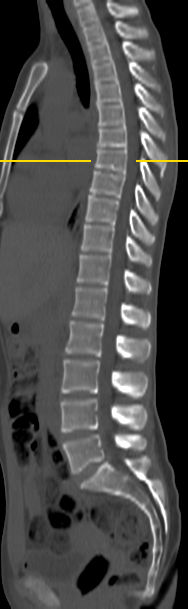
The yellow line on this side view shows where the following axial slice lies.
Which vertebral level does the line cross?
The line runs through the body of T8.
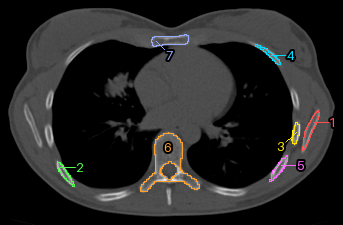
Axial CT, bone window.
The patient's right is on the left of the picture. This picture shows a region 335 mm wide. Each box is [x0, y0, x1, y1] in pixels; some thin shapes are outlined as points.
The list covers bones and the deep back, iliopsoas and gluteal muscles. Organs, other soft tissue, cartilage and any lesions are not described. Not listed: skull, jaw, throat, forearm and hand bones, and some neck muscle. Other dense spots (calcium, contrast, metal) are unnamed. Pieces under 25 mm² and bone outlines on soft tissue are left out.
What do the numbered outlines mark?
1: left scapula
2: right 7th rib
3: left 6th rib
4: left 4th rib
5: left 7th rib
6: T8 vertebra
7: sternum
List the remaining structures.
Part of T7: [166, 189, 170, 204]
Left 5th rib: [291, 90, 299, 109]
Left 8th rib: [208, 185, 245, 195]
Right 4th rib: [64, 44, 86, 64]
Right 5th rib: [46, 90, 53, 109]
Right 6th rib: [44, 125, 53, 147]
Right 8th rib: [97, 190, 133, 200]
Right scapula: [24, 105, 41, 145]
Left deep back muscles: [174, 185, 213, 206]
Right deep back muscles: [134, 185, 165, 206]